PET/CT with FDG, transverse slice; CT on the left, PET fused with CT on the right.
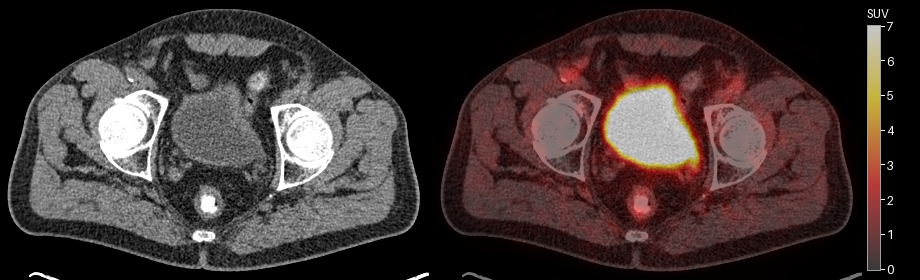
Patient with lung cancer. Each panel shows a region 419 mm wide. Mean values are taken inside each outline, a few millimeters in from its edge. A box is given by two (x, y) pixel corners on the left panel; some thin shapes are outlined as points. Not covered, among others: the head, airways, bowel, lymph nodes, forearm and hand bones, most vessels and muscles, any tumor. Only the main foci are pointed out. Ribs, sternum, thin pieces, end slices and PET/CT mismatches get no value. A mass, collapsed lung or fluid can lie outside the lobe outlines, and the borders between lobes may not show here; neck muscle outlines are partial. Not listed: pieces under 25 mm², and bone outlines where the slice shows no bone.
The slice passes through the pelvis.
Urinary bladder, (172, 83)-(264, 165), peak above SUV 7, the top of the scale. Left external iliac or femoral artery: (297, 80)-(312, 92). Right external iliac or femoral artery: (126, 69)-(139, 80). Left external iliac or femoral vein: (279, 89)-(298, 103). Right external iliac or femoral vein: (139, 75)-(155, 88). Left gluteus maximus (231, 186)-(392, 251): SUVmean 0.7. The right gluteus maximus is at (33, 170)-(181, 245), SUVmean 0.7. Left gluteus medius, (339, 124)-(389, 191), SUVmean 0.7. Right gluteus medius, (39, 107)-(75, 171), SUVmean 0.8. Left gluteus minimus outline (354, 117) (364, 121) (363, 137) (355, 156) (339, 176) (324, 180) (328, 167) (344, 146): SUVmean 0.8. Right gluteus minimus, (68, 120)-(105, 163), SUVmean 0.7. The left iliopsoas is at (303, 81)-(361, 108), SUVmean 0.8. The right iliopsoas is at (86, 63)-(129, 92), SUVmean 0.8. The left ilium and acetabulum are at (271, 103)-(332, 189), SUVmean 0.8. Right ilium and acetabulum, (103, 90)-(167, 180), SUVmean 0.6. The coccyx or lowest sacrum is at (193, 230)-(215, 240). The left femur is at (286, 115)-(334, 161), SUVmean 0.5. Right femur (96, 104)-(148, 150): SUVmean 0.4.